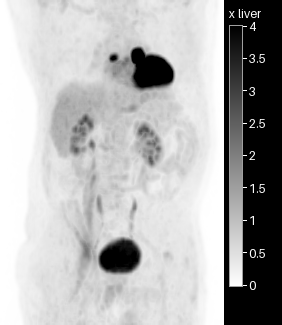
FDG PET of the trunk, maximum intensity projection, right anterior oblique view, rotated 25°, shoulders to thighs, in inverted gray scale.
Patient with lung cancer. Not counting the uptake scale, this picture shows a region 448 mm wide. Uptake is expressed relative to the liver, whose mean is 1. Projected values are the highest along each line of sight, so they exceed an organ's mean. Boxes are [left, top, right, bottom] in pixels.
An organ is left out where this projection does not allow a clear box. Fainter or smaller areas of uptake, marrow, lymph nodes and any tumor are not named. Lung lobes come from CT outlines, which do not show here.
The heart is at [98, 49, 175, 93], peak over 4 x liver, where the scale ends. Liver [47, 80, 163, 160]: projected value about 1.1 x the liver's mean. Right kidney, [63, 107, 98, 158], peak uptake 3.0 times the liver's mean. Left kidney, [132, 117, 165, 170], peak uptake 2.7 times the liver's mean. Urinary bladder [96, 237, 142, 275]: peak over 4 x liver, where the scale ends.
Focal uptake in the left lung field, in or next to the left lower lobe, at [130, 45, 145, 64]: peak over 4 x liver, where the scale ends. A focus of increased uptake lies in the chest, right of the midline, at [107, 52, 120, 62]; peak over 4 x liver, where the scale ends. Focal uptake in the chest, near the midline, at [121, 54, 128, 62]: peak uptake 2.3 times the liver's mean. There is a focus of increased uptake over the right iliopsoas (peak uptake 2.2 times the liver's mean), at [83, 244, 89, 258].